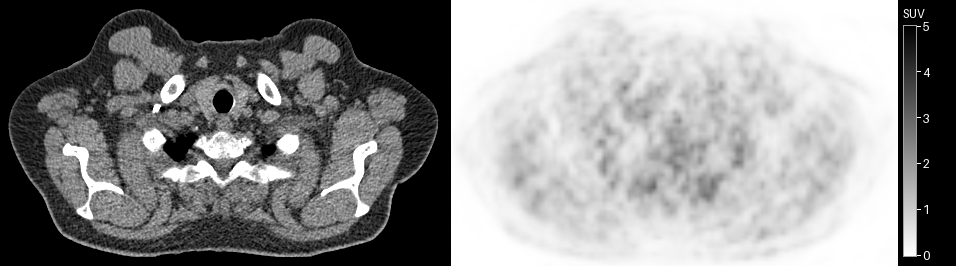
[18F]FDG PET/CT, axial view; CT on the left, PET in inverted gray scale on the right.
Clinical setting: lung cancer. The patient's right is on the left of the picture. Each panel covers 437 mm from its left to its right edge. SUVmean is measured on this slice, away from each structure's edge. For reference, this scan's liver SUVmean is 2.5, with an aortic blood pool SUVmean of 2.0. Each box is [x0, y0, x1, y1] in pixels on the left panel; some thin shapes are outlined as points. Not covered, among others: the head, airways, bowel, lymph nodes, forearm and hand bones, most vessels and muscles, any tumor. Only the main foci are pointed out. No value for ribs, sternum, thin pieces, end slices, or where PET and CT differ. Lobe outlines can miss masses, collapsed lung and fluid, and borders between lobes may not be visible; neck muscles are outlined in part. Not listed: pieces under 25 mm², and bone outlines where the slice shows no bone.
Level of the thoracic inlet.
On this slice:
- Left upper lobe: [265, 147, 272, 152]
- Right upper lobe: [165, 137, 192, 160]
- Left thyroid lobe: [232, 86, 247, 117]; SUVmean about 1.1, below the liver
- Right thyroid lobe: [196, 82, 220, 118]; SUVmean about 1.4, below the liver
- Left deep back muscles: [227, 181, 264, 212]; SUVmean about 1.7
- Right deep back muscles: [181, 181, 215, 212]; SUVmean about 1.6
- Left clavicle: [257, 73, 280, 104]; SUVmean about 1.2
- Right clavicle: [160, 74, 184, 103]; SUVmean about 1.6
- Left scapula: outline 370,141 377,148 365,158 358,185 359,199 368,208 356,216 357,201 349,190 323,192 353,173 355,149; SUVmean about 0.9
- Right scapula: outline 66,144 87,151 86,170 92,179 110,183 121,191 95,192 89,201 91,218 78,212 88,200 89,190 79,160 63,152; SUVmean about 1.0
- Vertebrae (parts of two levels): [204, 133, 243, 158] and [181, 161, 214, 181] and [232, 162, 266, 183] and [233, 171, 240, 177]; SUVmean about 1.8
- Right ribs: [144, 130, 164, 150] and [163, 166, 187, 180]
- Left ribs: [276, 133, 298, 153] and [243, 138, 249, 145] and [260, 165, 291, 180]